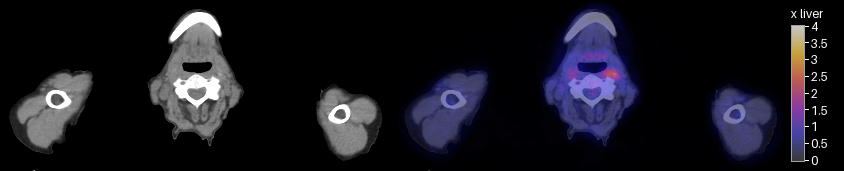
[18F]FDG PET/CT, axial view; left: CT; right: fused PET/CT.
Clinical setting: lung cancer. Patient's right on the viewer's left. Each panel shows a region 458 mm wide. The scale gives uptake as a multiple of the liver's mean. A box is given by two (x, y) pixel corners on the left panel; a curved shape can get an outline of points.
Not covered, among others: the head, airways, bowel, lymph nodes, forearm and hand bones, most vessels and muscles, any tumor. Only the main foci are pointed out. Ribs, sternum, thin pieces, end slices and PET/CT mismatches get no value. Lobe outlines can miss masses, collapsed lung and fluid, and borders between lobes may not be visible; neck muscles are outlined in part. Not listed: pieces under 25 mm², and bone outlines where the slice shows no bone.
Level of the upper cervical spine.
Left humerus, (329, 104)-(350, 123), mean uptake 0.5 times the liver's. Right humerus (45, 90)-(69, 108): mean uptake 0.5 times the liver's. Cervical vertebra, (174, 74)-(218, 106), mean uptake 0.9 times the liver's.
Focal uptake at the level of the upper neck, left of the midline, next to the spine, at (207, 69)-(225, 78): peak uptake 2.4 times the liver's mean.